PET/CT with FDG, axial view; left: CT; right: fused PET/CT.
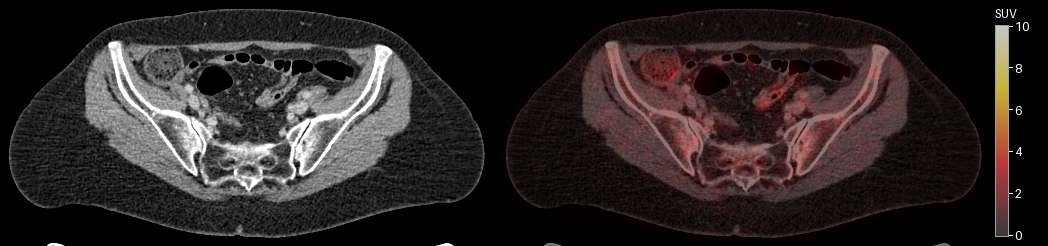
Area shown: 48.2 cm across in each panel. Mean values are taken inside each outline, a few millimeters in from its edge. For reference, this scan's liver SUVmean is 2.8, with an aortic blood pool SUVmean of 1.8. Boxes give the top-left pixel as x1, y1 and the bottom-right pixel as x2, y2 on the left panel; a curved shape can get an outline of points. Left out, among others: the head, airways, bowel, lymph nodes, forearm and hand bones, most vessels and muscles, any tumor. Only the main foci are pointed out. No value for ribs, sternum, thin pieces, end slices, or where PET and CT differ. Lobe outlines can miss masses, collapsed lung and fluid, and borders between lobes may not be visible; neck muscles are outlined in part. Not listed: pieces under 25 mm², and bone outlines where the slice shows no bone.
The slice passes through the pelvis.
[{"structure": "left iliac artery", "location": "x1=302 y1=91 x2=307 y2=97"}, {"structure": "right iliac artery", "location": "x1=185 y1=83 x2=192 y2=91"}, {"structure": "left iliac vein", "location": "x1=293 y1=100 x2=307 y2=113"}, {"structure": "right iliac vein", "location": "x1=188 y1=94 x2=198 y2=108"}, {"structure": "left deep back muscles", "location": "x1=257 y1=183 x2=281 y2=199", "uptake": "SUVmean 0.6"}, {"structure": "right deep back muscles", "location": "x1=213 y1=183 x2=241 y2=197", "uptake": "SUVmean 0.7"}, {"structure": "left gluteus maximus", "location": "outline 376,143 384,143 386,148 372,164 312,193 294,196 293,189 320,169", "uptake": "SUVmean 0.6"}, {"structure": "right gluteus maximus", "location": "outline 110,134 121,135 183,169 203,186 206,196 190,193 119,153 108,144 107,135", "uptake": "SUVmean 0.8"}, {"structure": "left gluteus medius", "location": "outline 396,68 403,69 409,80 406,122 390,133 362,140 328,159 337,141 384,104", "uptake": "SUVmean 0.7"}, {"structure": "right gluteus medius", "location": "outline 93,68 101,71 113,102 125,114 147,126 166,146 166,154 147,147 129,134 107,130 91,122 85,105 85,89 88,72", "uptake": "SUVmean 0.8"}, {"structure": "left gluteus minimus", "location": "x1=379 y1=66 x2=389 y2=94"}, {"structure": "right gluteus minimus", "location": "outline 105,57 109,57 119,90 138,109 144,120 123,108 114,97 103,70"}, {"structure": "left iliopsoas", "location": "x1=307 y1=57 x2=373 y2=113", "uptake": "SUVmean 0.8"}, {"structure": "right iliopsoas", "location": "x1=128 y1=66 x2=184 y2=110", "uptake": "SUVmean 1.0"}, {"structure": "left ilium", "location": "outline 377,45 389,48 390,54 384,61 375,99 347,123 318,164 309,173 300,174 296,148 307,130 308,121 319,115 343,111 361,96 373,76 374,48", "uptake": "SUVmean 1.4"}, {"structure": "right ilium", "location": "outline 111,41 119,43 133,87 143,97 157,108 170,109 189,118 201,143 193,154 195,173 184,167 147,115 120,90 108,47", "uptake": "SUVmean 1.3"}, {"structure": "sacrum", "location": "x1=193 y1=121 x2=306 y2=191", "uptake": "SUVmean 0.9"}]